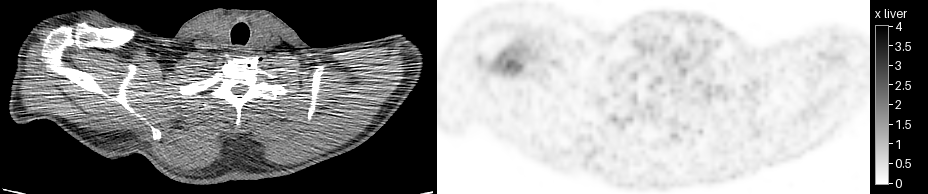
18F-FDG PET/CT, axial view; left: CT; right: PET, darker meaning more uptake.
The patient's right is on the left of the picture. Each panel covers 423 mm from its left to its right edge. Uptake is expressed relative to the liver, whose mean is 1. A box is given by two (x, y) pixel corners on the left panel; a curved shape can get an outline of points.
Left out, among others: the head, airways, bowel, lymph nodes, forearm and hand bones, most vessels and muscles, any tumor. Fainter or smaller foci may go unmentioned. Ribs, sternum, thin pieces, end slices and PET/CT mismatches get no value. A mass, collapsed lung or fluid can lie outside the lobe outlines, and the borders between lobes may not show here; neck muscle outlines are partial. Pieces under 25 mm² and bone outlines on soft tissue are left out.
Lower neck and top of the chest.
| Structure | Location | Uptake |
|---|---|---|
| left thyroid lobe | (250, 27)-(263, 44) | - |
| right thyroid lobe | (215, 24)-(232, 45) | - |
| left deep back muscles | (245, 98)-(275, 131) | mean uptake 0.3 times the liver's |
| right deep back muscles | (200, 101)-(233, 133) | mean uptake 0.5 times the liver's |
| right clavicle | (75, 23)-(133, 47) | mean uptake 0.5 times the liver's |
| left scapula | (313, 69)-(322, 99) and (385, 77)-(401, 90) | - |
| right scapula | outline (62, 26) (70, 28) (74, 38) (74, 43) (65, 53) (66, 64) (91, 76) (107, 93) (117, 90) (130, 66) (136, 69) (127, 86) (127, 97) (129, 105) (142, 118) (112, 102) (107, 95) (86, 90) (46, 67) (46, 40) and (152, 127)-(159, 138) | mean uptake 0.3 times the liver's |
| vertebrae (parts of two levels) | (222, 57)-(275, 79) and outline (223, 80) (236, 81) (228, 90) (237, 98) (245, 96) (251, 87) (246, 81) (253, 80) (254, 84) (270, 86) (276, 96) (273, 99) (249, 97) (239, 109) (237, 122) (236, 106) (224, 97) (211, 94) | mean uptake 0.7 times the liver's |
| right rib | (180, 74)-(218, 94) | - |
| left rib | (274, 85)-(286, 94) | - |
There is a focus of increased uptake at the level of the lower neck, 16 cm right of the midline, next to the right scapula (peak uptake 2.3 times the liver's mean), at (65, 52)-(85, 71).